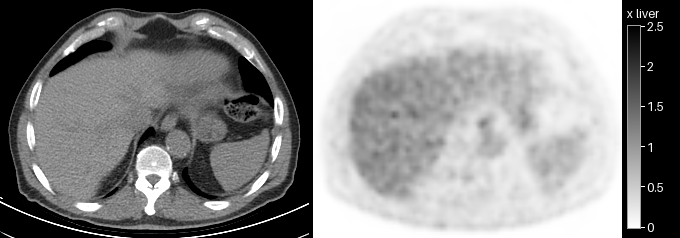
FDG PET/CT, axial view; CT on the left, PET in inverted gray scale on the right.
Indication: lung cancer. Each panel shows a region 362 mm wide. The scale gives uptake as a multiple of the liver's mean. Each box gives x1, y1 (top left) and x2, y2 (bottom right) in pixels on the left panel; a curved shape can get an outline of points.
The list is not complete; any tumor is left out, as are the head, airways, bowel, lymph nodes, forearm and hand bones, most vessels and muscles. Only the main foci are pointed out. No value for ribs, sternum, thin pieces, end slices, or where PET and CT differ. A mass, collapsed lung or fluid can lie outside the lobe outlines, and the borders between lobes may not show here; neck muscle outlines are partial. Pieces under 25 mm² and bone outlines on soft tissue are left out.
Level of the lung bases and upper abdomen.
| Structure | Location | Uptake |
|---|---|---|
| liver | x1=35 y1=55 x2=165 y2=198 | here 1.0 times the whole liver's mean |
| lower lobe of the left lung | x1=183 y1=169 x2=213 y2=198 | - |
| lower lobe of the right lung | x1=139 y1=128 x2=152 y2=141 | - |
| middle lobe of the right lung | outline 91,42 106,42 110,47 89,52 51,74 53,67 59,62 | - |
| upper lobe of the left lung | x1=239 y1=57 x2=271 y2=104 | - |
| spleen | x1=210 y1=130 x2=269 y2=188 | about 0.7 x liver |
| stomach with its contents | x1=194 y1=116 x2=225 y2=141 | about 0.7 x liver |
| heart muscle | x1=203 y1=80 x2=225 y2=99 | - |
| right ventricle | x1=170 y1=53 x2=224 y2=84 | - |
| aorta | x1=166 y1=130 x2=191 y2=157 | about 0.8 x liver |
| IVC | x1=132 y1=104 x2=151 y2=128 | about 0.8 x liver |
| left paraspinal muscles | x1=157 y1=193 x2=203 y2=218 | about 0.3 x liver |
| right paraspinal muscles | x1=105 y1=191 x2=145 y2=216 | about 0.3 x liver |
| vertebrae (parts of two levels) | x1=136 y1=147 x2=170 y2=187 and outline 167,185 167,188 153,202 154,212 152,214 147,213 145,208 149,202 148,198 137,186 145,187 152,191 | - |
| right ribs | x1=30 y1=84 x2=40 y2=107 and x1=27 y1=125 x2=34 y2=149 and x1=33 y1=166 x2=50 y2=190 and x1=78 y1=203 x2=100 y2=210 | - |
| left ribs | x1=246 y1=53 x2=261 y2=68 and x1=275 y1=99 x2=282 y2=124 and x1=272 y1=138 x2=280 y2=160 and x1=246 y1=173 x2=267 y2=195 and x1=172 y1=173 x2=176 y2=179 and x1=204 y1=202 x2=227 y2=209 | - |